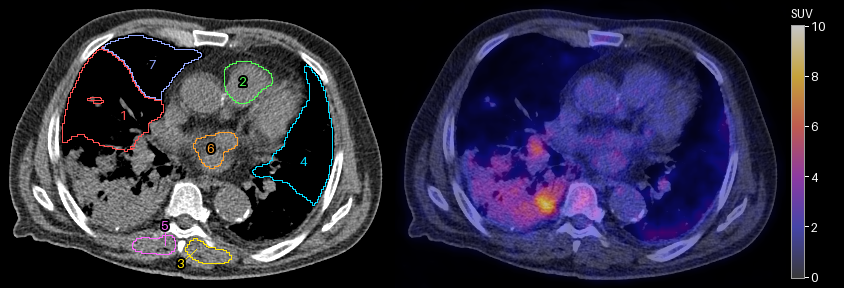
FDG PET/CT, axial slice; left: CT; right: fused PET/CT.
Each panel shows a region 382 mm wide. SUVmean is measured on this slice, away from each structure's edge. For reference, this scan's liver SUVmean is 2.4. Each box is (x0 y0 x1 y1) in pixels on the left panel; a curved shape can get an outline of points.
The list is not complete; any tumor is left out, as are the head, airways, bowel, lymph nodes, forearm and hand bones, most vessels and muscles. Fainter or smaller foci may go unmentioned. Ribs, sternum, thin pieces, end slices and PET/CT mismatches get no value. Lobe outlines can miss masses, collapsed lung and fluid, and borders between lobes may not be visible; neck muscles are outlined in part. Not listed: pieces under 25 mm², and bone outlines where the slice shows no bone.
Thoracic level.
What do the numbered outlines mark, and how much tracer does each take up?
1: right middle lobe, SUVmean 0.9, well below the liver
2: right ventricle, SUVmean 1.7, below the liver
3: left deep back muscles, SUVmean 0.9
4: left upper lobe, SUVmean 1.3, below the liver
5: right deep back muscles, SUVmean 1.0
6: left atrium, SUVmean 2.3, similar to the liver
7: right upper lobe, SUVmean 1.0, below the liver
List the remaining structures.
Myocardium: (245 84 301 148); SUVmean 1.5, below the liver
Aorta: (181 77 221 114) and (213 183 249 222); SUVmean 2.0, below the liver
Left scapula: (322 200 351 230)
Right scapula: (34 187 52 209)
Sternum: (193 30 228 45)
Vertebrae (parts of two levels): (169 183 201 219) and outline 169,224 175,224 182,230 200,227 214,241 214,245 209,245 205,242 205,238 198,234 179,237 172,231 161,233 161,230 and (178 240 184 249); SUVmean 3.5
Right ribs: (81 35 111 60) and (48 118 58 159) and outline 59,183 80,209 86,218 87,228 95,236 85,231 68,213 59,193
Left ribs: (302 53 328 83) and outline 339,153 341,162 337,183 328,205 322,211 327,184 and outline 302,235 300,242 281,256 271,260 252,257 261,250 286,243
Increased uptake in the chest, right of the midline covers (79 176 173 225) (peak SUV 9.0 in this picture). There is a focus of increased uptake in the chest, right of the midline, next to the right middle lobe (peak SUV 6.1 in this picture), at (132 137 150 161). A focus of increased uptake lies in the chest, right of the midline, at (94 157 114 178); peak SUV 3.9 in this picture. A focus of increased uptake lies in the chest, left of the midline, at (263 231 279 234); peak SUV 3.5 in this picture. A focus of increased uptake lies in the chest, left of the midline, at (254 232 261 236); peak SUV 3.4 in this picture.